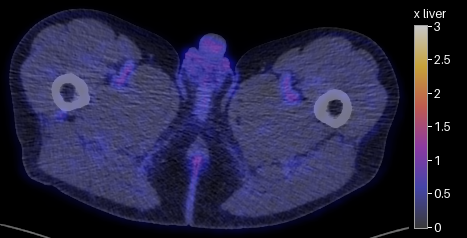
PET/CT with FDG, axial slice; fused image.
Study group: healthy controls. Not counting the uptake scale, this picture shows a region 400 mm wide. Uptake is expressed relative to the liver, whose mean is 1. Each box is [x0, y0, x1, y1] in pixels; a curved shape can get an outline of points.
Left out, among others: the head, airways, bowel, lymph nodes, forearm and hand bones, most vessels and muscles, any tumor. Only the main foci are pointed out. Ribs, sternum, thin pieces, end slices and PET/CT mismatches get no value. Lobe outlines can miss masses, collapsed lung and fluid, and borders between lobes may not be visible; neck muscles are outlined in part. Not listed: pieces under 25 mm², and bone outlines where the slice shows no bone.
Level of the upper thighs, below the pelvic bones.
Anatomy and uptake:
- Left gluteus maximus: [227, 140, 352, 213]; mean uptake 0.3 times the liver's
- Right gluteus maximus: [44, 126, 155, 205]; mean uptake 0.3 times the liver's
- Left femur: [314, 89, 351, 127]; mean uptake 0.2 times the liver's
- Right femur: [51, 73, 89, 111]; mean uptake 0.2 times the liver's